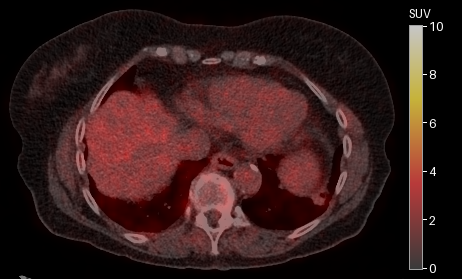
[18F]FDG PET/CT, axial slice; fused image.
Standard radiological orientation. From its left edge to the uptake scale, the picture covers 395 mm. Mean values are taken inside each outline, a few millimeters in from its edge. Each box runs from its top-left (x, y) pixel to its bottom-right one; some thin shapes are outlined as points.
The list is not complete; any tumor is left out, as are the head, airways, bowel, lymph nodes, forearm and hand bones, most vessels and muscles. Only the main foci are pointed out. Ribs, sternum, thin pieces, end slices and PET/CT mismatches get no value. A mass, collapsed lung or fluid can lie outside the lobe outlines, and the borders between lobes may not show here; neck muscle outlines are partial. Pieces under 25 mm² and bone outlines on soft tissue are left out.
Level of the lung bases and upper abdomen.
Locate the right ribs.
At (91, 78) to (113, 111) and (76, 120) to (84, 143) and (77, 152) to (84, 173) and (83, 189) to (99, 214) and (125, 234) to (147, 242).
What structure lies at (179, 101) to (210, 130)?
Right atrium.
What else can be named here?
Left lower lobe: (242, 146) to (341, 230); SUVmean 1.0
Left deep back muscles: (220, 231) to (273, 254); SUVmean 0.9
Inferior vena cava: (176, 132) to (209, 159); SUVmean 1.9
Aorta: (234, 164) to (261, 193); SUVmean 1.9
Spleen: (282, 154) to (318, 191)
Left ribs: (307, 80) to (326, 102) and (336, 111) to (346, 128) and (343, 137) to (350, 157) and (336, 172) to (346, 194) and (234, 207) to (249, 225) and (288, 220) to (318, 237)
Right middle lobe: outline (133, 68) (135, 68) (135, 71) (133, 72) (132, 85) (128, 88) (130, 90) (114, 90) (103, 99) (109, 89) (129, 69)
Left ventricle: (265, 98) to (298, 128)
Sternum: (204, 58) to (218, 63)
Liver: (86, 92) to (181, 196); SUVmean 2.3
Right lower lobe: outline (202, 160) (207, 162) (190, 181) (181, 213) (158, 231) (123, 227) (100, 208) (91, 193) (89, 178) (108, 197) (122, 200) (150, 198) (171, 182) (180, 163); SUVmean 1.3
Right deep back muscles: (156, 229) to (209, 254); SUVmean 1.1
Right ventricle: (200, 75) to (284, 128); SUVmean 1.6
Vertebrae (parts of two levels): outline (210, 174) (224, 178) (233, 194) (229, 211) (232, 220) (221, 224) (219, 220) (223, 212) (216, 206) (224, 206) (228, 197) (217, 191) (215, 183) (211, 183) (210, 187) (202, 185) (197, 188) (200, 177) and (196, 214) to (205, 220) and outline (196, 220) (204, 221) (206, 225) (213, 229) (225, 223) (230, 223) (230, 227) (225, 228) (216, 240) (216, 253) (213, 251) (210, 235) (206, 233) (204, 228) (194, 224)
Myocardium: (237, 89) to (307, 151); SUVmean 1.9